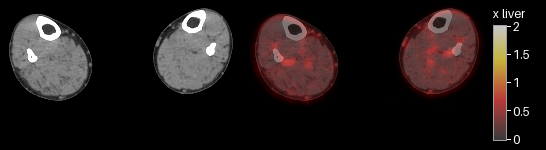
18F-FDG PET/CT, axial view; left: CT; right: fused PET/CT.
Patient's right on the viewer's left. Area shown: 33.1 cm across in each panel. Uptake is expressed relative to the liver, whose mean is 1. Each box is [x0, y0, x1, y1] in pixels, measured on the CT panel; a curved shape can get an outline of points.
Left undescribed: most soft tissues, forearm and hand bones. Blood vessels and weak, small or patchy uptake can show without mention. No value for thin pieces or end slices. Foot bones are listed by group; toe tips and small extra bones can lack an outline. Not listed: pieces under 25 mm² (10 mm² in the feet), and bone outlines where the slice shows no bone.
The slice passes through the lower legs.
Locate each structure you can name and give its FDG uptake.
Structures:
- Left fibula: [206, 42, 215, 55]
- Right fibula: [27, 49, 36, 62]
- Left tibia: [182, 10, 205, 33]; about 0.1 x liver
- Right tibia: [36, 16, 60, 40]; about 0.1 x liver